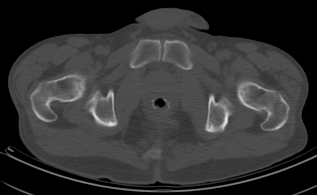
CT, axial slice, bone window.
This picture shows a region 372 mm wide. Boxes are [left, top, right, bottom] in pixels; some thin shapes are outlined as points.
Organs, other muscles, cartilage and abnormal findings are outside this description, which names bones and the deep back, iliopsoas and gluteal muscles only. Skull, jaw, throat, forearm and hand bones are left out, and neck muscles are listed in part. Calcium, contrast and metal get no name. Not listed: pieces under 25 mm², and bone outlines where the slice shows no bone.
Pelvis.
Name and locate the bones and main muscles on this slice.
Labeled structures:
- Left ischium: [205, 95, 232, 132]
- Left pubic bone: [162, 40, 192, 69]
- Right ischium: [86, 90, 117, 126]
- Right pubic bone: [129, 39, 161, 68]
- Coccyx or lowest sacrum: [145, 149, 159, 157]
- Left femur: [236, 79, 289, 130]
- Right femur: [30, 72, 86, 121]
- Left gluteus maximus: [170, 134, 285, 168]
- Right gluteus maximus: [34, 125, 140, 166]
- Right gluteus medius: [20, 84, 26, 93]
- Left iliopsoas: [231, 57, 257, 77]
- Right iliopsoas: [69, 52, 92, 67]